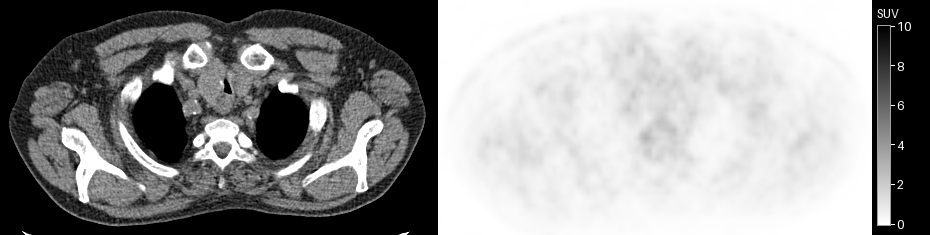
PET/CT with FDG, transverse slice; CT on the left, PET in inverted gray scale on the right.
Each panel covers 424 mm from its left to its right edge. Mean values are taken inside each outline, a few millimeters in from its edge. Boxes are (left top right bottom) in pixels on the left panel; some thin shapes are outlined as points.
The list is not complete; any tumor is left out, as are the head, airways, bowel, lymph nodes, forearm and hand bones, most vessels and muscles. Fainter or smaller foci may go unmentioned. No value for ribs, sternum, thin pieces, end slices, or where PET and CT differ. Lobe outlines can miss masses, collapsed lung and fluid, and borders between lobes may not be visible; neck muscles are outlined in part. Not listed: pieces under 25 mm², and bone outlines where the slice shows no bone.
The slice passes through the thoracic inlet.
[{"structure": "left upper lobe", "location": "(258 92 307 157)", "uptake": "SUVmean 0.4"}, {"structure": "right upper lobe", "location": "(135 84 185 160)", "uptake": "SUVmean 0.5"}, {"structure": "left thyroid lobe", "location": "(221 65 249 96)", "uptake": "SUVmean 1.5"}, {"structure": "right thyroid lobe", "location": "(198 65 220 104)", "uptake": "SUVmean 1.4"}, {"structure": "left deep back muscles", "location": "(228 163 260 189)", "uptake": "SUVmean 0.7"}, {"structure": "right deep back muscles", "location": "(186 161 216 189)", "uptake": "SUVmean 0.7"}, {"structure": "left clavicle", "location": "(241 45 273 69)", "uptake": "SUVmean 1.3"}, {"structure": "right clavicle", "location": "(182 44 207 67)", "uptake": "SUVmean 1.2"}, {"structure": "left scapula", "location": "outline 372,120 379,120 382,128 366,143 365,190 356,189 357,175 348,166 307,182 308,177 345,155 352,148 360,128", "uptake": "SUVmean 1.1"}, {"structure": "right scapula", "location": "outline 65,128 81,131 128,180 96,171 87,185 87,201 80,200 76,181 80,157 64,145 62,131", "uptake": "SUVmean 1.1"}, {"structure": "vertebrae (parts of two levels)", "location": "(204 118 237 137) and outline 231,138 240,149 253,155 251,162 236,157 232,157 225,165 220,165 211,157 194,160 198,150 211,140 216,140 211,144 214,154 220,160 227,158 232,149 228,140 and (220 178 223 186)", "uptake": "SUVmean 1.8"}, {"structure": "right ribs", "location": "(154 66 171 83) and (121 80 140 103) and outline 121,124 143,154 161,166 176,170 176,173 171,176 157,173 138,160 124,142 and (193 133 204 146)"}, {"structure": "left ribs", "location": "(278 81 297 92) and (309 104 325 129) and (239 133 251 147) and (278 157 308 174)"}]